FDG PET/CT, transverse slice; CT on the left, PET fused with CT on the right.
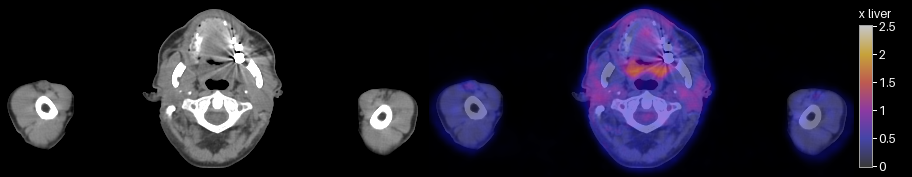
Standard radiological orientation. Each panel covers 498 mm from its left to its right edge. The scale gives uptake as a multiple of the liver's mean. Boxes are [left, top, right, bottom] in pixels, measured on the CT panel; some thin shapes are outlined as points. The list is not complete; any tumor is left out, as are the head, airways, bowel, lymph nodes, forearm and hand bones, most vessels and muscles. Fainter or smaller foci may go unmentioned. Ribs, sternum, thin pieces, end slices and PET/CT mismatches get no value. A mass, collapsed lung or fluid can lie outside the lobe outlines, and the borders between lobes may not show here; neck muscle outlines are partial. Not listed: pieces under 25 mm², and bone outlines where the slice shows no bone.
Level of the upper cervical spine.
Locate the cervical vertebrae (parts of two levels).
Outline 216,92 238,103 251,105 232,125 218,132 201,125 192,111 182,107 187,99 197,100 and [213, 97, 221, 108].
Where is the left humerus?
At [370, 105, 391, 129].
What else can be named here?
Right humerus: [36, 96, 57, 119]
There is a focus of increased uptake at the level of the upper neck, right of the midline, in front of the spine (peak uptake 1.6 times the liver's mean), at [199, 66, 214, 75]. There is a focus of increased uptake at the level of the upper neck, left of the midline, in front of the spine (peak uptake 1.6 times the liver's mean), at [221, 67, 237, 75].